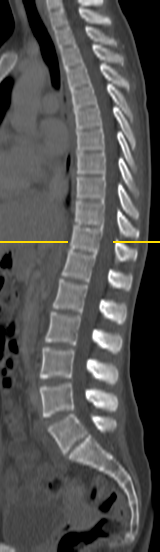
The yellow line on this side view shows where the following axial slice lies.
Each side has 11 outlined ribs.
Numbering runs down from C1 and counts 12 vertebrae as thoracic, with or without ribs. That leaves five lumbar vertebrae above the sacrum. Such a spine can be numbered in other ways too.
The line crosses the T11 vertebral body.
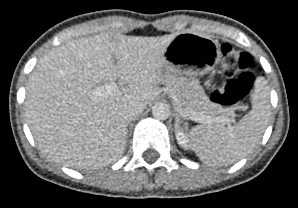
Axial CT, soft-tissue window.
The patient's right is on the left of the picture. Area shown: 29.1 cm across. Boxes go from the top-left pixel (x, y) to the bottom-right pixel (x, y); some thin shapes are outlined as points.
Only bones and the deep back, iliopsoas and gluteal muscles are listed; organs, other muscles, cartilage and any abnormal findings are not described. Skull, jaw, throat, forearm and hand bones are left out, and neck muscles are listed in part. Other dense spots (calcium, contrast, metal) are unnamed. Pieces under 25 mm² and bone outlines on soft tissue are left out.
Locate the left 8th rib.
At (271, 91) to (276, 105).
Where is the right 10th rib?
At (63, 168) to (81, 178).
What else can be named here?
Left 7th rib: (260, 59) to (270, 71)
Left 6th rib: (237, 34) to (249, 45)
Right 9th rib: (23, 126) to (33, 145)
Right deep back muscles: (100, 169) to (147, 188)
Left 9th rib: (264, 128) to (270, 144)
Left 11th rib: (181, 160) to (196, 167)
Right 11th rib: (113, 157) to (127, 169)
Left deep back muscles: (156, 168) to (210, 188)
Right 8th rib: (17, 88) to (24, 102)
T11 vertebra: (125, 119) to (176, 170)
Right 7th rib: (25, 59) to (35, 73)
Left 10th rib: (228, 160) to (244, 171)